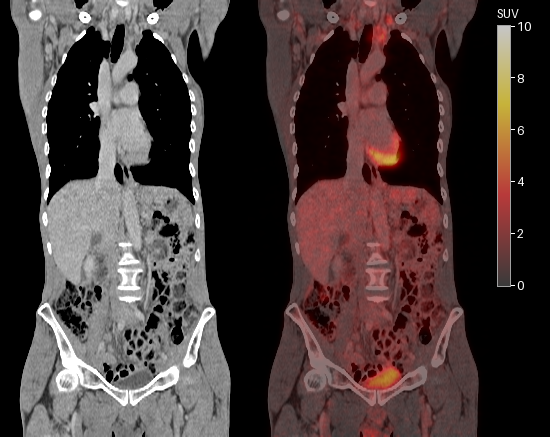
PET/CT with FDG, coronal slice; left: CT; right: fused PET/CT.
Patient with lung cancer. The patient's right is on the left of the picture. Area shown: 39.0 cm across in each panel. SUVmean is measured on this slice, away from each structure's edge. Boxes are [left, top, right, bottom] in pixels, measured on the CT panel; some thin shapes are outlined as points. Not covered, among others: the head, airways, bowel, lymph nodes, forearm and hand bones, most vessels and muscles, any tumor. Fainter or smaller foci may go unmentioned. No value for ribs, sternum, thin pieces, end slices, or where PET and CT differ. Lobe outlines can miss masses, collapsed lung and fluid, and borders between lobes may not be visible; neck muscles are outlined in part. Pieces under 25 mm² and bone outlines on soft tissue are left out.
The plane lies in the middle of the trunk.
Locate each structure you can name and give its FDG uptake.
Left adrenal gland at [144, 221, 147, 224]. Right kidney: [85, 259, 92, 273]. Liver [48, 180, 103, 282] and [112, 176, 119, 207] and [146, 186, 169, 190]: SUVmean 1.9. Left lower lobe, [131, 124, 194, 202], SUVmean 0.4. The right lower lobe is at [47, 129, 98, 200] and [115, 165, 121, 181], SUVmean 0.4. The right middle lobe is at [47, 109, 98, 132], SUVmean 0.4. Left upper lobe [129, 32, 190, 138]: SUVmean 0.4. Right upper lobe [47, 28, 108, 117]: SUVmean 0.4. The pancreas is at [143, 206, 152, 222]. The stomach is at [138, 188, 187, 220], SUVmean 2.0. Left thyroid lobe: [126, 8, 130, 18]. Right thyroid lobe at [110, 9, 115, 18]. The myocardium is at [125, 131, 152, 164], SUVmean 4.9. Left atrium [109, 111, 142, 149]: SUVmean 1.4. Right atrium, [98, 120, 116, 151], SUVmean 1.4. Left ventricle at [129, 133, 144, 153]. The aorta is at [122, 189, 141, 250] and [112, 54, 136, 82], SUVmean 1.7. The left common iliac artery is at [134, 308, 143, 320]. Left external iliac artery: [160, 353, 166, 359]. The right iliac artery is at [117, 319, 124, 329] and [97, 343, 102, 353]. The left iliac vein is at [124, 308, 135, 323]. Left external iliac or femoral vein at [158, 358, 165, 370]. The right iliac vein is at [112, 309, 121, 320]. Right external iliac or femoral vein at [93, 354, 100, 367]. The inferior vena cava is at [95, 148, 119, 256], SUVmean 1.5. Portal and splenic vein: [143, 212, 147, 217]. Pulmonary artery [115, 83, 138, 104]: SUVmean 1.5. Left gluteus medius [207, 334, 224, 376]: SUVmean 0.6. The right gluteus medius is at [21, 332, 44, 391], SUVmean 0.6. The left gluteus minimus is at [200, 326, 213, 378], SUVmean 0.7. Right gluteus minimus [41, 323, 55, 382]: SUVmean 0.6. Left iliopsoas, outline 195,323 194,331 187,341 180,363 170,363 160,335 160,328 169,342 172,345 177,345 and [179, 386, 195, 408], SUVmean 0.8. The right iliopsoas is at outline 103,291 108,294 104,327 89,363 85,363 74,352 59,323 65,324 77,338 84,341 87,338 89,319 101,301 and [56, 394, 75, 413], SUVmean 0.9. The left acetabulum and pubic bone are at outline 173,366 178,371 175,382 162,389 154,389 140,398 135,404 129,402 129,390 144,386 156,375, SUVmean 1.2. The left ilium is at outline 206,308 212,308 213,314 202,326 194,363 184,365 188,343, SUVmean 1.0. Right ilium, acetabulum and pubic bone, outline 45,302 67,338 74,355 87,366 96,369 107,383 120,390 126,390 126,404 121,404 119,400 101,387 82,385 79,377 72,370 64,367 56,334 51,324 38,314 38,308, SUVmean 1.0. Left clavicle, [148, 13, 157, 23], SUVmean 0.4. The right clavicle is at [79, 11, 89, 22], SUVmean 0.4. Right femur, [56, 368, 78, 391], SUVmean 0.5. The right humerus is at [29, 8, 40, 20]. Vertebrae (parts of four levels) at [117, 2, 125, 5] and [120, 244, 128, 247] and [120, 253, 137, 263] and [118, 268, 141, 288] and [120, 296, 137, 301]. The right ribs are at [75, 32, 84, 40] and [62, 54, 65, 63] and [52, 75, 55, 85] and [46, 92, 51, 100] and [42, 107, 46, 117] and [42, 124, 46, 132] and [45, 143, 48, 153] and [46, 165, 50, 177] and [44, 188, 48, 200] and [42, 212, 46, 224] and [47, 242, 50, 252]. Left ribs: [153, 34, 162, 42] and [171, 54, 175, 63] and [182, 75, 187, 82] and [188, 92, 194, 100] and [191, 105, 194, 115] and [191, 122, 194, 130] and [188, 139, 194, 151] and [188, 163, 194, 175] and [193, 188, 197, 200] and [195, 216, 198, 226] and [195, 249, 199, 260].
Focal uptake in the chest, left of the midline, at [123, 26, 137, 42]: peak SUV 4.4 in this picture. There is a focus of increased uptake in the lower neck or upper chest, left of the midline (peak SUV 3.9 in this picture), at [138, 17, 143, 23].
There is increased uptake at [120, 368, 150, 387] (peak SUV 6.0 in this picture).